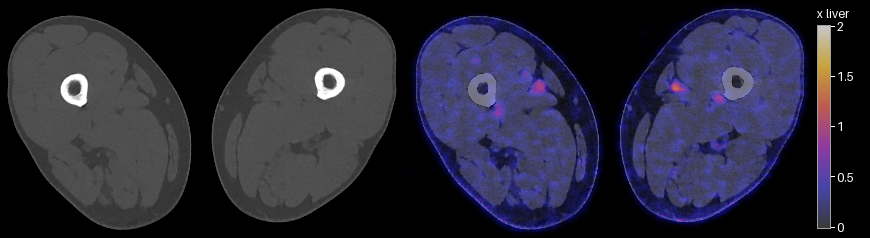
FDG PET/CT, axial view (bone window); CT on the left, PET fused with CT on the right.
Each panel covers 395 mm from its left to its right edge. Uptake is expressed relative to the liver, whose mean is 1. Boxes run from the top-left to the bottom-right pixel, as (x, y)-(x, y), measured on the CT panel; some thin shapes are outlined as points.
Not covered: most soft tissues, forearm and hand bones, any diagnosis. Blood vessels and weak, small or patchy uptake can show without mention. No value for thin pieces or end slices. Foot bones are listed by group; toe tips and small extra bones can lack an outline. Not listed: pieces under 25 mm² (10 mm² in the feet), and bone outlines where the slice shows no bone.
The slice passes through the thighs.
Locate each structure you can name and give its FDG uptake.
Anatomy and uptake:
- Left femur: (314, 65)-(346, 98); mean uptake 0.1 times the liver's
- Right femur: (60, 72)-(88, 106); mean uptake 0.1 times the liver's